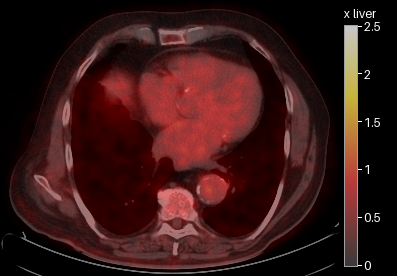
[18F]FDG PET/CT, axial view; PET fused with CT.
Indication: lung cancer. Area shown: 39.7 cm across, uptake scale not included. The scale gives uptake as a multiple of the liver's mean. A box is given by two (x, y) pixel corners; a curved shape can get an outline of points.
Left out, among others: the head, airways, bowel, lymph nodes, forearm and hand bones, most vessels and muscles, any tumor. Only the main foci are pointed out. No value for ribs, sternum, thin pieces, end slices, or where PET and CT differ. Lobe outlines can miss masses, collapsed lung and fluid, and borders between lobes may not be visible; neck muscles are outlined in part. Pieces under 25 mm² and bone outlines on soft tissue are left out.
Level of the lung bases and upper abdomen.
The liver is at (105, 79)-(127, 96). Left lower lobe, (204, 125)-(283, 235), mean uptake 0.3 times the liver's. Right lower lobe, (72, 77)-(173, 234), mean uptake 0.3 times the liver's. The right middle lobe is at (95, 70)-(100, 75). Left upper lobe (246, 43)-(285, 128) and (247, 131)-(254, 138): mean uptake 0.2 times the liver's. Myocardium, outline (234, 68) (248, 69) (257, 76) (262, 88) (262, 102) (258, 117) (250, 130) (242, 137) (227, 142) (222, 138) (237, 130) (252, 111) (255, 102) (252, 81) (245, 75) (235, 75) (214, 98) (204, 99) (199, 95) (219, 76), mean uptake 0.6 times the liver's. Left atrium, (158, 117)-(221, 163), mean uptake 0.8 times the liver's. Right atrium, (139, 72)-(177, 124), mean uptake 0.7 times the liver's. Left ventricle, (192, 75)-(254, 137), mean uptake 0.8 times the liver's. The right ventricle is at (169, 55)-(234, 93), mean uptake 0.7 times the liver's. Aorta (197, 173)-(227, 204): mean uptake 0.8 times the liver's. Left deep back muscles (181, 237)-(219, 253): mean uptake 0.3 times the liver's. The right deep back muscles are at (136, 237)-(171, 253), mean uptake 0.3 times the liver's. Right scapula: (34, 175)-(60, 200). Sternum: (159, 31)-(186, 44). Vertebrae (parts of two levels) (161, 190)-(193, 220) and (152, 224)-(197, 237) and (173, 243)-(177, 254): mean uptake 0.8 times the liver's. Right ribs: (76, 53)-(95, 80) and (63, 102)-(68, 126) and (66, 145)-(72, 170) and outline (75, 193) (90, 214) (95, 227) (105, 238) (99, 236) (87, 222) (76, 201). The left ribs are at (255, 47)-(269, 59) and (285, 88)-(292, 113) and (284, 132)-(288, 157) and outline (281, 183) (280, 195) (270, 218) (255, 237) (246, 240) (257, 230) (268, 214) and (194, 217)-(199, 225).